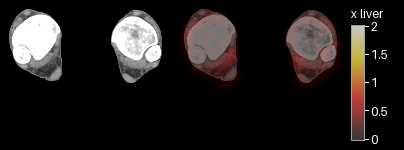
[18F]FDG PET/CT, transverse slice; left: CT; right: fused PET/CT.
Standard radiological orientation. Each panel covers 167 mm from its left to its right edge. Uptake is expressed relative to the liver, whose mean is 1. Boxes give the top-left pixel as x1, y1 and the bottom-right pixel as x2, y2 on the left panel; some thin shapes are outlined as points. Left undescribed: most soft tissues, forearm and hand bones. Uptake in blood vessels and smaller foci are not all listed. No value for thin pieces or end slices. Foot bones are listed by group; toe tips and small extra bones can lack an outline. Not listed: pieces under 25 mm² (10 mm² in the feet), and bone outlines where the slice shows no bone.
Ankle or foot level.
Left fibula: x1=145 y1=45 x2=160 y2=61. Right fibula, x1=13 y1=47 x2=30 y2=63, mean uptake 0.1 times the liver's. Left tibia, x1=112 y1=16 x2=157 y2=59, mean uptake 0.1 times the liver's. Right tibia, x1=12 y1=15 x2=59 y2=59, mean uptake 0.1 times the liver's.